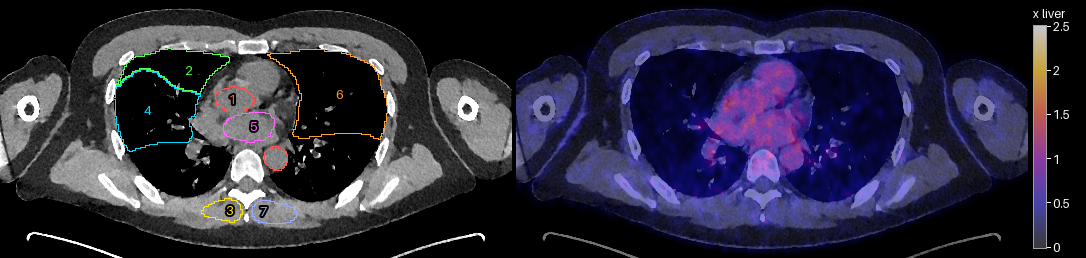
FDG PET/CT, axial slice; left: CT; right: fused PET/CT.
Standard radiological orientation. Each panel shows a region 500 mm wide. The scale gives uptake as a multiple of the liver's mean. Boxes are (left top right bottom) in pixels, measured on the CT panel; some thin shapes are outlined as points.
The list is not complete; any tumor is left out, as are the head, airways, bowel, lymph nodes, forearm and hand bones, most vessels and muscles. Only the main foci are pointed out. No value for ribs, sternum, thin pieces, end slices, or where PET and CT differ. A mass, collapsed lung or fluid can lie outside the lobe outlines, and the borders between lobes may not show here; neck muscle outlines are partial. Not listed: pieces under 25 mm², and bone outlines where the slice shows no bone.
The slice passes through the chest.
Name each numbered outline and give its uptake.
1: aorta, mean uptake 0.9 times the liver's
2: right upper lobe, mean uptake 0.2 times the liver's
3: right deep back muscles, mean uptake 0.3 times the liver's
4: right middle lobe, mean uptake 0.3 times the liver's
5: left atrium, mean uptake 0.9 times the liver's
6: left upper lobe, mean uptake 0.2 times the liver's
7: left deep back muscles, mean uptake 0.3 times the liver's
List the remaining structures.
Left lower lobe: (272 134 380 200); mean uptake 0.4 times the liver's
Right lower lobe: (130 143 231 196); mean uptake 0.4 times the liver's
Junction of the right ventricular outflow tract and the main pulmonary artery: (241 61 279 91); mean uptake 1.0 times the liver's
Left humerus: (457 96 478 121); mean uptake 0.2 times the liver's
Right humerus: (17 96 39 121); mean uptake 0.2 times the liver's
Left scapula: outline 393,178 398,178 398,184 384,199 369,207 361,208 362,203 365,201 374,200
Right scapula: outline 101,174 109,178 112,184 124,195 139,201 139,205 135,207 128,200 115,196 100,181 98,177
Sternum: (238 40 267 53)
Vertebra: (230 151 263 182) and (229 189 264 208); mean uptake 0.8 times the liver's
Right ribs: (163 41 188 49) and (120 50 133 63) and (106 78 114 102) and (111 129 123 157) and (134 175 160 202)
Left ribs: (318 44 347 51) and (369 58 384 72) and (386 92 394 114) and (377 138 388 163) and (338 180 364 206)